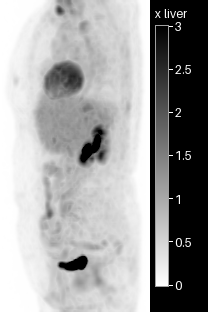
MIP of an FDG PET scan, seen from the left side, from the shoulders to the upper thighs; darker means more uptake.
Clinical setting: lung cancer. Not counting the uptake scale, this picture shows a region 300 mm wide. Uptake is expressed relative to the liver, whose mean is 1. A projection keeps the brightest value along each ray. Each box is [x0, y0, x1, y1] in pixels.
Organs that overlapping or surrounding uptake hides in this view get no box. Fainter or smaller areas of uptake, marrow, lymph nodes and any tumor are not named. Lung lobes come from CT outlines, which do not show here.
[{"structure": "heart", "location": "[36, 56, 92, 102]", "uptake": "peak uptake 2.5 times the liver's mean"}, {"structure": "liver", "location": "[33, 85, 113, 160]", "uptake": "projected value about 1.1 x the liver's mean"}, {"structure": "urinary bladder", "location": "[56, 254, 88, 272]", "uptake": "peak over 3 x liver, where the scale ends"}, {"structure": "kidney region", "location": "[75, 119, 113, 170]", "uptake": "peak over 3 x liver, where the scale ends"}]
Focal uptake at the level of the lower neck or upper chest, at [55, 4, 64, 15]: peak uptake 2.3 times the liver's mean. A focus of increased uptake lies at the level of the lower neck, at [63, 0, 70, 5]; peak uptake 1.6 times the liver's mean.